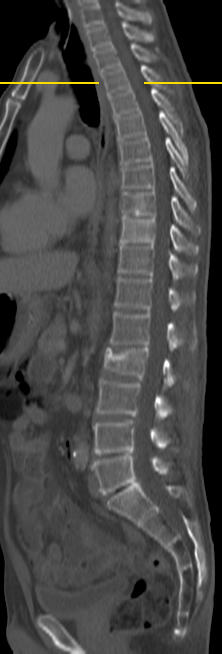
Sagittal CT along the spine; the yellow line, broken over the vertebra, marks the level of the next picture.
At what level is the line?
The slice is at T4.
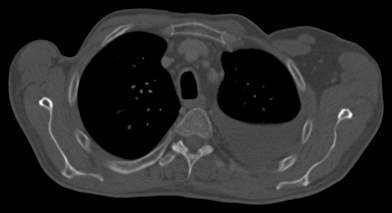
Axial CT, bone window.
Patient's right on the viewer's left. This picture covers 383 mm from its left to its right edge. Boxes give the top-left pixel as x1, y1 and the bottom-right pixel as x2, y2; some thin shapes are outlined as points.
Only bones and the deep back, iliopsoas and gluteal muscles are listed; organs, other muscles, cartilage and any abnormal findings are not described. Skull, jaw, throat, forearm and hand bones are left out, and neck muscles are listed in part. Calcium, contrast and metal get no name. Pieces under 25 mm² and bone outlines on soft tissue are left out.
Structures:
T4 vertebra: x1=176 y1=108 x2=211 y2=138 and x1=175 y1=148 x2=212 y2=173
Part of T5: x1=159 y1=154 x2=174 y2=165 and x1=172 y1=140 x2=187 y2=150 and x1=199 y1=145 x2=211 y2=152
Left 2nd rib: x1=287 y1=60 x2=304 y2=90
Left 3rd rib: x1=302 y1=120 x2=311 y2=142
Left 4th rib: x1=276 y1=156 x2=295 y2=170
Right 2nd rib: x1=101 y1=25 x2=129 y2=45
Right 3rd rib: x1=68 y1=74 x2=78 y2=104
Right 4th rib: x1=76 y1=131 x2=90 y2=152
Right 5th rib: outline 174,130 161,156 152,164 127,173 113,170 108,165 110,162 132,162 146,156
Sternum: x1=169 y1=22 x2=226 y2=43
Left scapula: outline 342,108 349,109 352,115 350,118 343,119 337,125 334,146 329,154 311,170 309,182 305,185 288,183 277,188 277,185 281,181 290,181 301,177 313,164 325,156 332,144 337,115
Right scapula: outline 42,97 52,101 51,131 68,161 77,170 98,174 101,179 91,175 67,177 62,173 64,160 49,133 49,113 39,104
Left deep back muscles: x1=196 y1=159 x2=227 y2=181
Right deep back muscles: x1=153 y1=157 x2=186 y2=179